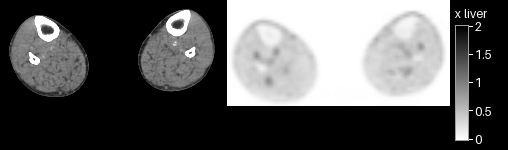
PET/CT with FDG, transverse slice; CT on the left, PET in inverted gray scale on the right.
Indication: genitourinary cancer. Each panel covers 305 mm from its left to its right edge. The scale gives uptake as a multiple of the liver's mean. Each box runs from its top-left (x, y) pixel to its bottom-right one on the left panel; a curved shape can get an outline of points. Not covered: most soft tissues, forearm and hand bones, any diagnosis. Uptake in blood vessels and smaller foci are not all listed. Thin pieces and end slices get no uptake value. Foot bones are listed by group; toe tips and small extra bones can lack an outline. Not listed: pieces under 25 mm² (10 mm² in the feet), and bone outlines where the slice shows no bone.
The slice passes through the lower legs.
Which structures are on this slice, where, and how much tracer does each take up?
The left fibula is at (185, 47) to (194, 57). Right fibula: (29, 52) to (39, 64). The left tibia is at (166, 10) to (190, 36), mean uptake 0.2 times the liver's. Right tibia (35, 16) to (59, 41): mean uptake 0.2 times the liver's.